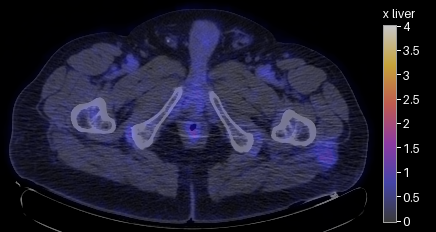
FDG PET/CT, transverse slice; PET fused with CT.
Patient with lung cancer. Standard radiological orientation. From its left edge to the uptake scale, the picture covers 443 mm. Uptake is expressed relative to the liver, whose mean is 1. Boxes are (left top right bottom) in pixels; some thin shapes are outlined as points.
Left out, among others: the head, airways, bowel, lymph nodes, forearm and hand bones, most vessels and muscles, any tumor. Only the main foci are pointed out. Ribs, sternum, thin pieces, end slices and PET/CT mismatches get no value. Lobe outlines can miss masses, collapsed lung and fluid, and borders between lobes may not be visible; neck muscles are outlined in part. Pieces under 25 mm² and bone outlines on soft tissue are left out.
The slice passes through the pelvis.
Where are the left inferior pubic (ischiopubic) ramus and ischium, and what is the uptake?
Outline 209,91 217,96 228,116 242,130 252,135 252,144 247,151 239,152 233,147 227,130 209,99; mean uptake 0.3 times the liver's.
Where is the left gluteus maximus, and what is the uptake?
At (210 153 332 199); mean uptake 0.2 times the liver's.
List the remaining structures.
Right femur: (71 98 114 133); mean uptake 0.4 times the liver's
Left femur: (272 109 315 146); mean uptake 0.3 times the liver's
Right inferior pubic (ischiopubic) ramus and ischium: outline 178,87 182,88 180,97 158,126 151,143 144,148 138,147 132,137 132,127 158,113; mean uptake 0.3 times the liver's
Left iliopsoas: (281 100 289 107)
Right gluteus maximus: (53 134 175 194); mean uptake 0.2 times the liver's
Right iliopsoas: (101 89 108 97)